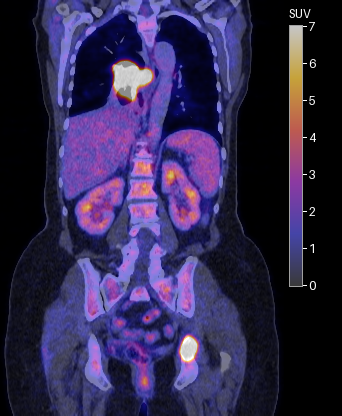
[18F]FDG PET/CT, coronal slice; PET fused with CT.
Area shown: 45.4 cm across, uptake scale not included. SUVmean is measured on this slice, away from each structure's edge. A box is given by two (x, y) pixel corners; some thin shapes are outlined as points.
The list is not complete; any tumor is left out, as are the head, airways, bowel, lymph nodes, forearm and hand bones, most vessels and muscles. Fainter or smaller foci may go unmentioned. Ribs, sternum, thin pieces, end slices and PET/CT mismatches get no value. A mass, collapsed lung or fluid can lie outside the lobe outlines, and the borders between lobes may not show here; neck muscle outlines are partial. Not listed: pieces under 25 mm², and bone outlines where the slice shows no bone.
The plane lies in the back part of the trunk.
Outlined structures:
Right adrenal gland: (119, 156)-(127, 168)
Left kidney: (161, 159)-(200, 229); SUVmean about 3.2
Right kidney: (74, 176)-(124, 233); SUVmean about 3.1
Liver: (62, 111)-(132, 200); SUVmean about 2.2
Left lower lobe: (161, 66)-(221, 143) and (176, 62)-(179, 70); SUVmean about 0.5
Right lower lobe: (70, 92)-(89, 115) and (136, 60)-(143, 66) and (138, 94)-(141, 106); SUVmean about 0.5
Right middle lobe: (88, 92)-(108, 110)
Left upper lobe: (157, 15)-(215, 85); SUVmean about 0.5
Right upper lobe: (73, 15)-(141, 96); SUVmean about 0.5
Spleen: (166, 129)-(219, 198); SUVmean about 2.7
Aorta: (149, 43)-(175, 147); SUVmean about 1.6
Pulmonary artery: (119, 75)-(126, 80)
Left gluteus maximus: (209, 298)-(243, 355) and (217, 382)-(230, 415); SUVmean about 0.7
Right gluteus maximus: (43, 300)-(75, 415); SUVmean about 0.9
Left gluteus medius: (194, 264)-(216, 314); SUVmean about 0.7
Right gluteus medius: (62, 264)-(83, 323); SUVmean about 0.8
Left psoas: (158, 201)-(176, 246); SUVmean about 0.8
Right psoas: (108, 204)-(127, 243); SUVmean about 0.6
Left ilium: (177, 257)-(196, 316); SUVmean about 2.4
Left hip bone: (173, 335)-(197, 389); SUVmean about 1.6 outside the focus
Right ilium: (78, 259)-(104, 319); SUVmean about 2.2
Right hip bone: (84, 335)-(110, 391); SUVmean about 1.9
Sacrum: (100, 274)-(128, 310) and (149, 275)-(176, 310) and (129, 287)-(148, 301); SUVmean about 2.3
Left clavicle: (195, 0)-(213, 10); SUVmean about 0.9
Right clavicle: (92, 7)-(101, 16)
Left femur: (220, 352)-(229, 372)
Right humerus: (56, 4)-(69, 18); SUVmean about 0.5
Left scapula: outline (203, 13) (207, 13) (213, 19) (218, 19) (219, 17) (224, 17) (225, 19) (223, 35) (227, 52) (229, 91) (227, 85) (227, 58) (222, 34) (215, 25) (203, 20) and (230, 0)-(238, 5); SUVmean about 1.4
Right scapula: outline (73, 9) (77, 9) (80, 13) (90, 13) (92, 20) (91, 23) (83, 21) (76, 25) (70, 37) (69, 50) (63, 71) (60, 106) (57, 90) (61, 43) (64, 36) (63, 19); SUVmean about 1.4
Vertebrae (parts of 11 levels): (129, 0)-(141, 3) and (148, 0)-(152, 3) and (161, 0)-(168, 5) and (121, 2)-(139, 12) and (149, 2)-(158, 10) and (134, 11)-(158, 31) and (141, 30)-(155, 44) and (135, 142)-(149, 156) and (131, 157)-(151, 175) and (127, 180)-(156, 198) and (128, 202)-(157, 222) and (147, 223)-(158, 233) and (129, 225)-(138, 235) and (121, 238)-(137, 263) and (149, 244)-(166, 265) and (118, 255)-(133, 274) and (147, 257)-(160, 276); SUVmean about 3.0
Right ribs: (115, 6)-(120, 12) and (129, 15)-(135, 20) and (86, 26)-(95, 35) and (75, 41)-(81, 48) and (70, 54)-(74, 63) and (70, 67)-(74, 74) and (68, 81)-(72, 89) and (68, 99)-(70, 106) and (64, 118)-(67, 128) and (59, 146)-(63, 156) and (59, 176)-(61, 186) and (63, 206)-(67, 214)
Left ribs: outline (166, 11) (177, 11) (182, 15) (193, 17) (194, 20) (198, 22) (198, 25) (195, 25) (191, 21) (183, 18) (182, 16) (178, 16) (177, 14) (159, 16) (160, 13) (165, 13) and (206, 34)-(212, 40) and (211, 47)-(215, 55) and (214, 64)-(218, 72) and (216, 82)-(219, 91) and (216, 101)-(219, 111) and (218, 122)-(221, 132) and (222, 148)-(224, 158) and (219, 176)-(222, 186) and (213, 202)-(217, 213)
Increased uptake in or close to the left kidney lies at (166, 171)-(177, 183), (186, 189)-(194, 201) and (190, 214)-(193, 218); brightest of these: peak SUV 6.0 in this picture. Increased uptake in or close to the right kidney lies at (82, 202)-(91, 211); peak SUV 5.4 in this picture.
An area of increased uptake lies in the chest, right of the midline, next to the right upper lobe, covering (111, 60)-(153, 102); peak over SUV 7, where the scale ends. Focal uptake at the edge of the left hip bone, at (179, 335)-(197, 361): peak over SUV 7, where the scale ends.
There is also increased uptake at (142, 377)-(146, 383) (peak SUV 5.0 in this picture), outside the named organs.